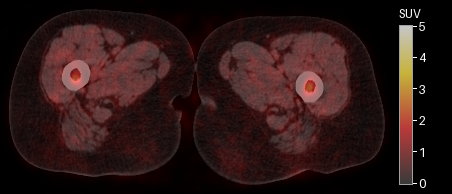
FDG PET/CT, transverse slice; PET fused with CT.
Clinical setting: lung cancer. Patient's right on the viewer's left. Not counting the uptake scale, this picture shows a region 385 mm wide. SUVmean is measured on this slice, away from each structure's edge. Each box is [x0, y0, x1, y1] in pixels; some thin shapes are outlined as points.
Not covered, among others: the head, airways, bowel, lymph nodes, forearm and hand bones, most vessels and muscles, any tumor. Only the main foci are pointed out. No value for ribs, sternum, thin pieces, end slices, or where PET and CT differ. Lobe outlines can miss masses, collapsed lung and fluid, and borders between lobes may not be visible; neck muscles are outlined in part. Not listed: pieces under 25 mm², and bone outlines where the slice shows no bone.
Level of the upper thighs, below the pelvic bones.
[{"structure": "left gluteus maximus", "location": "[278, 120, 311, 150]", "uptake": "SUVmean 0.5"}, {"structure": "right gluteus maximus", "location": "[66, 111, 102, 147]", "uptake": "SUVmean 0.5"}, {"structure": "left femur", "location": "[296, 71, 323, 102]", "uptake": "SUVmean 1.3"}, {"structure": "right femur", "location": "[62, 60, 89, 90]", "uptake": "SUVmean 1.1"}]